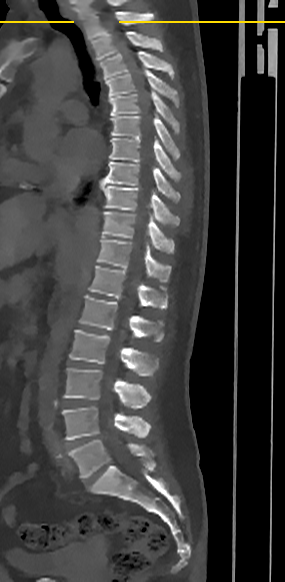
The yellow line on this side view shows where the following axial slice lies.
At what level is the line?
Level: T1.
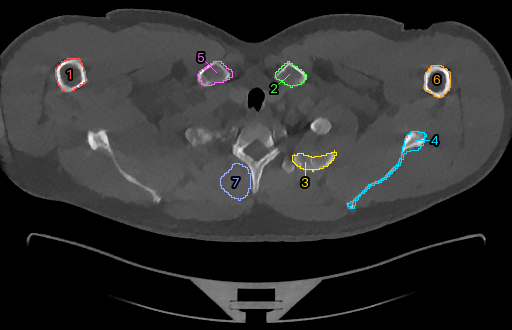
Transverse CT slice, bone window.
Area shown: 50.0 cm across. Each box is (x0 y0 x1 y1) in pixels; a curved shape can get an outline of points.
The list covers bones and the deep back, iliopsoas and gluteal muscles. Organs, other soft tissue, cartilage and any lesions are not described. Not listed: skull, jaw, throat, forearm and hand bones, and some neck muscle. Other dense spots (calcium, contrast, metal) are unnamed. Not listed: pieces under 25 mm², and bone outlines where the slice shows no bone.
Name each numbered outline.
1: right humerus
2: left clavicle
3: left rib 2
4: left scapula
5: right clavicle
6: left humerus
7: right paraspinal muscles
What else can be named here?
T1: outline 255,124 271,132 272,143 265,146 253,140 241,149 241,153 258,163 265,155 278,152 261,169 255,189 252,171 235,156 239,132
Part of T2: (281 160 294 173)
Left rib 1: (312 116 331 132)
Right rib 1: (184 127 208 145)
Right scapula: outline 100,129 105,131 109,148 120,168 154,190 158,200 153,200 145,189 130,183 108,154 90,150 89,134
Left paraspinal muscles: (263 166 293 202)